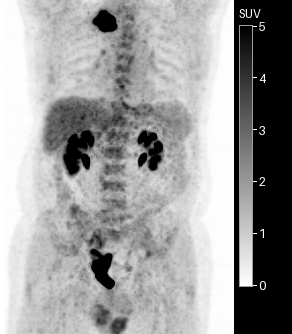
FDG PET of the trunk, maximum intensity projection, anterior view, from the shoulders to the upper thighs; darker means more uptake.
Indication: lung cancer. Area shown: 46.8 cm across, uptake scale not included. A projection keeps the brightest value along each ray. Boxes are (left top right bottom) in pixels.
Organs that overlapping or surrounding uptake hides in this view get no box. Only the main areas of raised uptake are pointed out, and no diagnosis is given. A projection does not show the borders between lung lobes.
From top to bottom:
Liver: (42 97 120 163); around SUV 3.0 as projected
Spleen: (142 99 191 147); around SUV 2.0 as projected
Left kidney: (133 123 166 172); peak above the display maximum of SUV 5
Right kidney: (58 123 98 177); peak above the display maximum of SUV 5
Bladder: (89 248 115 289); peak above the display maximum of SUV 5
There is a focus of increased uptake in the chest, right of the midline (peak above the display maximum of SUV 5), at (91 9 118 33).